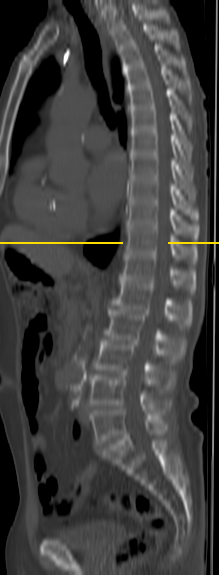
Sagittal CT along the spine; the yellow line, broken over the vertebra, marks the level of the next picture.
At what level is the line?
Level: T11.
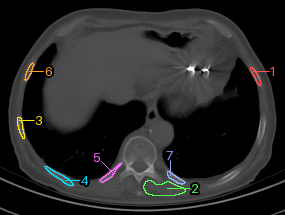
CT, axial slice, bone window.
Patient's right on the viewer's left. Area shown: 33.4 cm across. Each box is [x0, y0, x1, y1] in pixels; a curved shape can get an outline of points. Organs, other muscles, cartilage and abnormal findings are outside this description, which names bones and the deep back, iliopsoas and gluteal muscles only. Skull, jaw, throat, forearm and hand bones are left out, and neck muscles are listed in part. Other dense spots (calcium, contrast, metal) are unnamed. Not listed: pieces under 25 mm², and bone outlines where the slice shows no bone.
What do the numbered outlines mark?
1: left rib 8
2: left paraspinal muscles
3: right rib 9
4: right rib 10
5: right rib 11
6: right rib 8
7: left rib 11
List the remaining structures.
T11: [118, 136, 161, 182]
Left rib 9: [257, 118, 265, 143]
Left rib 10: [209, 169, 240, 186]
Right paraspinal muscles: [98, 179, 135, 193]